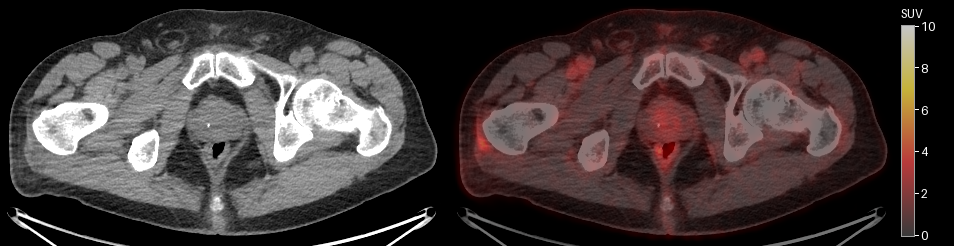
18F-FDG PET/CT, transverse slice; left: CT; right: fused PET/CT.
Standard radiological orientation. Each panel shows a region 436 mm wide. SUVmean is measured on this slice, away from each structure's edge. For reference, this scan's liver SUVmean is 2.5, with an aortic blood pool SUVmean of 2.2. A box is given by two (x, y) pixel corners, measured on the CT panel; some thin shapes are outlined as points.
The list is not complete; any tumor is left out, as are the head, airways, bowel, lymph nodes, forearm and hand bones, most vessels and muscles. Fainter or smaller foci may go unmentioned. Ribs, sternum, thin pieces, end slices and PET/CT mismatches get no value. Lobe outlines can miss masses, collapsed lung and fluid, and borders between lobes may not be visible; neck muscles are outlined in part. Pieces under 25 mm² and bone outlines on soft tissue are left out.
Pelvis.
| Structure | Location | Uptake |
|---|---|---|
| left femoral artery | (302, 47)-(313, 60) | - |
| left femoral vein | (289, 52)-(303, 65) | - |
| left gluteus maximus | (236, 155)-(371, 215) | SUVmean 0.7 |
| right gluteus maximus | (33, 154)-(195, 209) | SUVmean 0.7 |
| left iliopsoas | (317, 53)-(349, 82) | SUVmean 0.8 |
| right iliopsoas | (87, 70)-(117, 95) | SUVmean 0.7 |
| left acetabulum and ischium | (270, 72)-(313, 161) | SUVmean 0.7 |
| left pubic bone | (216, 51)-(254, 86) | SUVmean 1.0 |
| right ischium | (128, 130)-(158, 170) | SUVmean 0.9 |
| right pubic bone | (182, 52)-(213, 89) | SUVmean 1.1 |
| coccyx or lowest sacrum | (213, 199)-(220, 209) | - |
| left femur | (293, 79)-(390, 156) | SUVmean 0.4 |
| right femur | (33, 102)-(109, 154) | SUVmean 0.4 |